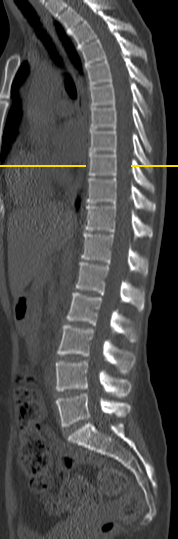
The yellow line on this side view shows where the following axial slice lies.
The line crosses the T9 vertebral body.
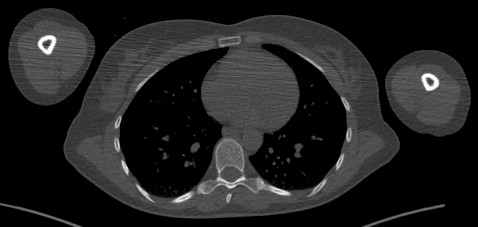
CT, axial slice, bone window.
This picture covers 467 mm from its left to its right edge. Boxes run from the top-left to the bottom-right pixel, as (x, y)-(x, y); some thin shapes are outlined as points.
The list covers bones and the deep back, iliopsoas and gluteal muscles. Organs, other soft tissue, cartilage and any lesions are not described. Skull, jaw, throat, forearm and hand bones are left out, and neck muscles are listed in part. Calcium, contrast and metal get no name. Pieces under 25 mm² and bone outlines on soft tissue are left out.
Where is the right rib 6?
At (115, 138)-(119, 151).
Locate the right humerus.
At (37, 34)-(56, 55).
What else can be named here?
Sternum: (218, 36)-(240, 46)
Left rib 4: (298, 54)-(323, 73)
Left humerus: (420, 73)-(439, 91)
Left rib 7: (335, 154)-(343, 170)
Right paraspinal muscles: (195, 189)-(225, 207)
Left paraspinal muscles: (234, 188)-(274, 207)
Left rib 8: (307, 180)-(325, 196)
Left rib 9: (255, 178)-(289, 194)
Right rib 8: (137, 184)-(154, 202)
T9: (203, 138)-(259, 193)
Right rib 4: (135, 71)-(157, 91)
Right rib 5: (115, 117)-(120, 128)
Part of T8: (226, 194)-(231, 202)
Left rib 5: (341, 97)-(350, 111)
Right rib 7: (121, 161)-(128, 176)
Right rib 9: (174, 183)-(204, 202)
Left rib 6: (346, 127)-(351, 142)